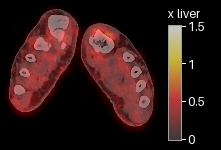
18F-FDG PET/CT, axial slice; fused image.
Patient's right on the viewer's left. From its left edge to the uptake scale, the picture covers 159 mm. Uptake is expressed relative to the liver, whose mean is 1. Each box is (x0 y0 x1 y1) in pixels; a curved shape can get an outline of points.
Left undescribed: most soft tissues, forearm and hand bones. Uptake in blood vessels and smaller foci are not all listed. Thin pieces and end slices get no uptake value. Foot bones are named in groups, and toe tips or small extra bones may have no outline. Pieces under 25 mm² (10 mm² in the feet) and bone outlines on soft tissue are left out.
The slice passes through the ankles or feet.
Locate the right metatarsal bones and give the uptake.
At (33 27 66 50) and (13 85 24 95) and (25 53 35 61) and (19 68 29 76); mean uptake 0.3 times the liver's.
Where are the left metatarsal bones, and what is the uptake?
Outline 124,53 132,54 133,64 141,70 141,78 146,83 143,93 149,99 146,107 139,105 141,94 136,90 136,79 131,75 131,63 125,61 122,56 and (88 30 113 53); mean uptake 0.2 times the liver's.
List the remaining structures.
Right toe bones: (48 13 67 26)